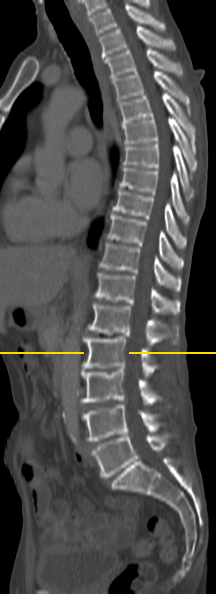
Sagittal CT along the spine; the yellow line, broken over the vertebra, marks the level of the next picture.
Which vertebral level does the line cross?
The slice is at L2.
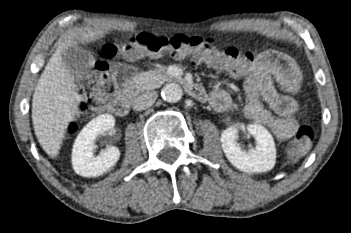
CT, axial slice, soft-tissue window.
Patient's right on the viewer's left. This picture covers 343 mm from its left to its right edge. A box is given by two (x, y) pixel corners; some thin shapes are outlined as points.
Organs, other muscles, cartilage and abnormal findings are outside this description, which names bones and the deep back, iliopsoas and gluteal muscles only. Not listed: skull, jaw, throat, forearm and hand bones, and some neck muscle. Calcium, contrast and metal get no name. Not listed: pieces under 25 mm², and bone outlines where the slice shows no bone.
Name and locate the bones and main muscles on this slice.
L2 vertebra at outline (160, 111) (179, 113) (192, 136) (187, 142) (188, 150) (217, 165) (214, 167) (203, 161) (178, 164) (174, 170) (174, 183) (179, 201) (174, 201) (172, 177) (163, 167) (141, 170) (124, 180) (135, 168) (148, 161) (144, 125). The left 9th rib is at (315, 70)-(324, 84). Left 10th rib at (323, 110)-(330, 123). Left 11th rib: (305, 154)-(314, 166). Right 10th rib at (21, 99)-(28, 112). The right 11th rib is at (31, 144)-(37, 158). Left deep back muscles at (180, 170)-(262, 207). Right deep back muscles at (86, 176)-(170, 212). Left psoas at (200, 122)-(220, 159). Right psoas: (124, 125)-(140, 163).